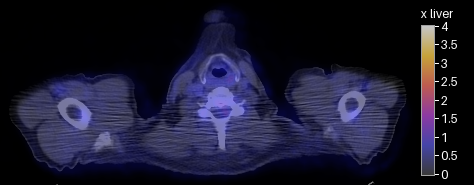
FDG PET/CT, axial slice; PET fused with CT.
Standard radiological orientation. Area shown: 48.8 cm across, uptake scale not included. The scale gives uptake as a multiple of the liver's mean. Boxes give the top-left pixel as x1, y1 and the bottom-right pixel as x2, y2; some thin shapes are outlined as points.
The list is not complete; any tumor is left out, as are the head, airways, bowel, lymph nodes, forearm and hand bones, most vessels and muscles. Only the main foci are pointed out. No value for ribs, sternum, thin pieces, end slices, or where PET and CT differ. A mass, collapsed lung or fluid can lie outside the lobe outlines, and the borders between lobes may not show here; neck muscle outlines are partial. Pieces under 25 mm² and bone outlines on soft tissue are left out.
The slice passes through the lower neck.
Anatomy and uptake:
Left paraspinal muscles (part): x1=227 y1=120 x2=247 y2=148; about 0.4 x liver
Right paraspinal muscles (part): x1=193 y1=125 x2=214 y2=149; about 0.4 x liver
Left humerus: x1=339 y1=91 x2=364 y2=121; about 0.5 x liver
Right humerus: x1=58 y1=98 x2=89 y2=128; about 0.4 x liver
Right scapula: x1=97 y1=134 x2=110 y2=145
Cervical vertebrae (parts of three levels): x1=213 y1=87 x2=228 y2=93 and x1=199 y1=93 x2=244 y2=115 and outline 200,109 206,110 216,119 224,119 223,149 219,147 218,131 214,122 209,116 201,116 197,112